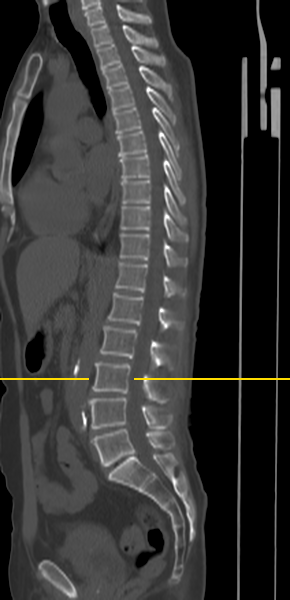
The yellow line on this side view shows where the following axial slice lies.
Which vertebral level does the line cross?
The line crosses the L3 vertebral body.
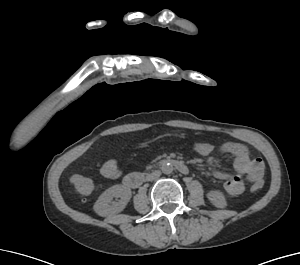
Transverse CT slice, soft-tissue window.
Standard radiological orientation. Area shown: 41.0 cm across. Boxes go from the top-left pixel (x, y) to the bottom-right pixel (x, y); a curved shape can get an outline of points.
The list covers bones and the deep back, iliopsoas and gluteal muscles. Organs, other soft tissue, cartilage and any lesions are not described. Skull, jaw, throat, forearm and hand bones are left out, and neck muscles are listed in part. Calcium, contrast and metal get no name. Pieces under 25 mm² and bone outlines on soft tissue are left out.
| Structure | Location |
|---|---|
| L3 vertebra | outline (168, 178) (175, 180) (181, 186) (182, 202) (190, 209) (176, 213) (172, 218) (173, 233) (169, 219) (163, 215) (136, 221) (146, 216) (153, 208) (151, 191) (155, 183) (160, 179) |
| left deep back muscles | (177, 214) to (218, 242) |
| right deep back muscles | (125, 221) to (170, 245) |
| left psoas | (185, 178) to (203, 205) |
| right psoas | (134, 186) to (148, 211) |